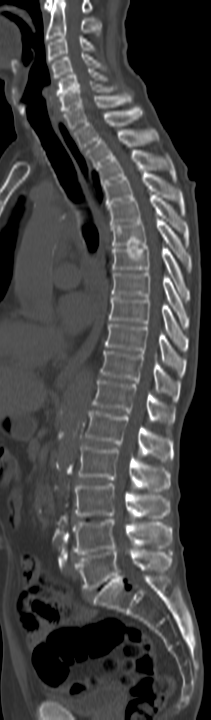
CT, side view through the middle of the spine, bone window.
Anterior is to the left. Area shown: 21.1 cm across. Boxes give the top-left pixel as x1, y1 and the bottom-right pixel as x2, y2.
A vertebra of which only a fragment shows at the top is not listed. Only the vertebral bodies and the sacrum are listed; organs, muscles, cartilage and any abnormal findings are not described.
Vertebral levels from the top down:
C2: x1=47 y1=0 x2=65 y2=38 (only partly shown)
C3: x1=48 y1=39 x2=66 y2=56
C4: x1=53 y1=59 x2=69 y2=74
C5: x1=59 y1=75 x2=77 y2=91
C6: x1=60 y1=89 x2=80 y2=108
C7: x1=65 y1=106 x2=85 y2=126
T1: x1=76 y1=125 x2=97 y2=146
T2: x1=89 y1=142 x2=110 y2=163
T3: x1=99 y1=161 x2=121 y2=180
T4: x1=105 y1=180 x2=131 y2=202
T5: x1=111 y1=201 x2=139 y2=221
T6: x1=112 y1=223 x2=145 y2=245
T7: x1=114 y1=247 x2=147 y2=269
T8: x1=112 y1=274 x2=149 y2=296
T9: x1=109 y1=300 x2=149 y2=323
T10: x1=106 y1=324 x2=147 y2=350
T11: x1=102 y1=351 x2=142 y2=377
T12: x1=95 y1=381 x2=134 y2=408
L1: x1=87 y1=411 x2=125 y2=442
L2: x1=79 y1=447 x2=117 y2=476
L3: x1=75 y1=486 x2=113 y2=515
L4: x1=75 y1=522 x2=113 y2=553
L5: x1=77 y1=552 x2=116 y2=587
Sacrum and coccyx: x1=93 y1=573 x2=197 y2=707